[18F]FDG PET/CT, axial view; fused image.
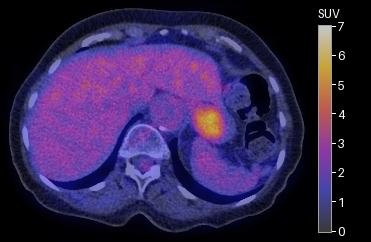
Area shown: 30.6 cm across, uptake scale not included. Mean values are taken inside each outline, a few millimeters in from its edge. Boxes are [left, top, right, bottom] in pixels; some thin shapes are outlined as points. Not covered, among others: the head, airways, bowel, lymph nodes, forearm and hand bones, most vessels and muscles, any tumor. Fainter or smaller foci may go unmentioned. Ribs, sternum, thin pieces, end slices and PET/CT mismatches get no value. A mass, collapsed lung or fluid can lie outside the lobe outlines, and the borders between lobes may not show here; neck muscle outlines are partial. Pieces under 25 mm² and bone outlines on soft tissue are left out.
Lower chest and upper abdomen.
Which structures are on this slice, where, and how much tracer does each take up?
| Structure | Location | Uptake |
|---|---|---|
| liver | [28, 43, 221, 179] | SUVmean 2.6 |
| left lower lobe | outline 175,139 178,161 201,187 221,196 240,196 258,189 228,203 215,203 190,192 181,183 173,166 170,142 | - |
| right lower lobe | outline 119,137 114,164 100,181 77,189 56,183 74,182 94,173 112,155 and [130, 116, 140, 122] | - |
| spleen | [190, 137, 254, 193] | SUVmean 2.1 |
| stomach | [187, 100, 235, 142] | SUVmean 3.9; in or next to it: peak SUV 6.0 in this picture |
| aorta | [150, 97, 183, 132] | SUVmean 2.1 |
| inferior vena cava | [125, 99, 144, 112] | - |
| left deep back muscles | [147, 182, 203, 218] | SUVmean 0.9 |
| right deep back muscles | [82, 179, 134, 210] | SUVmean 1.1 |
| vertebrae (parts of two levels) | [119, 123, 168, 156] and [125, 164, 132, 172] and [152, 167, 158, 175] and [127, 170, 157, 195] | SUVmean 1.7 |
| right ribs | [82, 37, 90, 46] and [48, 60, 60, 73] and [28, 93, 37, 107] and [22, 127, 27, 149] and [41, 176, 58, 190] and [90, 182, 104, 189] | - |
| left ribs | [270, 77, 278, 92] and [279, 113, 285, 126] and [276, 150, 283, 169] and [178, 186, 194, 198] and [235, 196, 254, 206] | - |